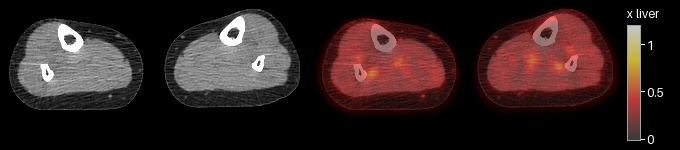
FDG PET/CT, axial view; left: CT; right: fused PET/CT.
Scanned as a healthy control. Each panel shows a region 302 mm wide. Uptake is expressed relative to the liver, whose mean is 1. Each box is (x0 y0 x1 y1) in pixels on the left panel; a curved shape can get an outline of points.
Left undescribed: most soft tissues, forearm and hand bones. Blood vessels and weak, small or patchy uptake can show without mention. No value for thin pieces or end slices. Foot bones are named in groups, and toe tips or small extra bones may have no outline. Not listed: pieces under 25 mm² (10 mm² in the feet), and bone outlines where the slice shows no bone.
The slice passes through the lower legs.
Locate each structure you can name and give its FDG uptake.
| Structure | Location | Uptake |
|---|---|---|
| left fibula | (252 55 264 71) | - |
| right fibula | (41 64 53 81) | - |
| left tibia | (220 16 245 46) | about 0.1 x liver |
| right tibia | (57 24 82 52) | about 0.1 x liver |